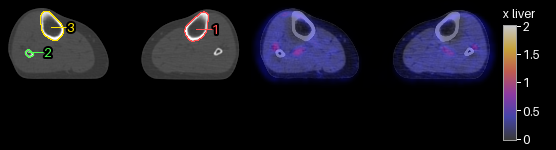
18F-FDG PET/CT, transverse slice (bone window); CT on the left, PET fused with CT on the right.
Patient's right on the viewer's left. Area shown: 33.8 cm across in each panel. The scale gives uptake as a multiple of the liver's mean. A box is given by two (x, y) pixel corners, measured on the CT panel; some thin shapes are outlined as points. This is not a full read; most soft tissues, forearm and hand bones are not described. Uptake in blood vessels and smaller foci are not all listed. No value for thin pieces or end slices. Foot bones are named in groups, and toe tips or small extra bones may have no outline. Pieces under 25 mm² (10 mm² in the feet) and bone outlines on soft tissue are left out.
The slice passes through the lower legs.
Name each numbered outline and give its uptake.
1: left tibia, mean uptake 0.2 times the liver's
2: right fibula
3: right tibia, mean uptake 0.2 times the liver's
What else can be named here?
Left fibula: (214, 48)-(221, 55)